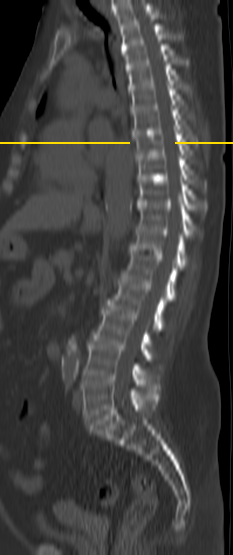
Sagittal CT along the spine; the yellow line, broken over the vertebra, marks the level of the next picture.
Level: T8.
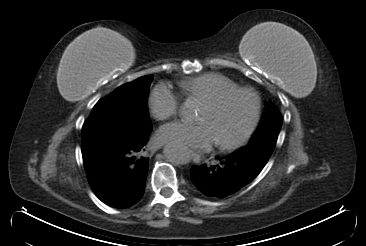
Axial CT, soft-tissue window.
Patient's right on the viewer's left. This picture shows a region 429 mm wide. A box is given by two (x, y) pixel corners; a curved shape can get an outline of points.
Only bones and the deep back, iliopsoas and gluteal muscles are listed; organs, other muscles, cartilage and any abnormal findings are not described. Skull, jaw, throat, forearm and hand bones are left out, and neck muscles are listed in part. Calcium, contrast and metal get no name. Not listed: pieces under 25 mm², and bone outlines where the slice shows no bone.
[{"structure": "part of T7", "location": "(164, 206)-(168, 215)"}, {"structure": "T8", "location": "(147, 163)-(184, 208)"}, {"structure": "sternum", "location": "(182, 61)-(201, 72)"}, {"structure": "left paraspinal muscles", "location": "(172, 203)-(207, 217)"}, {"structure": "right paraspinal muscles", "location": "(141, 205)-(163, 220)"}, {"structure": "right ribs", "location": "(87, 96)-(98, 108) and (76, 116)-(83, 129) and (76, 147)-(81, 166) and (89, 193)-(118, 213)"}, {"structure": "left ribs", "location": "(247, 72)-(260, 82) and (276, 89)-(287, 106) and (284, 109)-(289, 122) and (277, 127)-(285, 146) and (246, 161)-(272, 190)"}]